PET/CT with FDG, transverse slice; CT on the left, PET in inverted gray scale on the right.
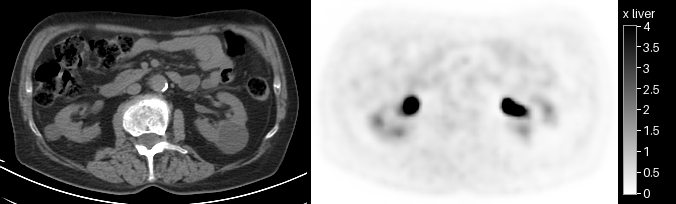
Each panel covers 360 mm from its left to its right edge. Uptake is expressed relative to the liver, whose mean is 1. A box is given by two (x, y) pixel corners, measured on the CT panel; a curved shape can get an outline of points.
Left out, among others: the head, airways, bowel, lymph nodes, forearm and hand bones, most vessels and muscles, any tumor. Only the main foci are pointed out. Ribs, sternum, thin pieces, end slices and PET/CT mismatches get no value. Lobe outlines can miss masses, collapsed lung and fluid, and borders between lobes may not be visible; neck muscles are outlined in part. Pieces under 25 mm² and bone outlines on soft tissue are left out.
Abdomen.
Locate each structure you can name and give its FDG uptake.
Left kidney at (194, 92)-(247, 145). The right kidney is at (55, 105)-(100, 142), about 1.4 x liver. Pancreas at (116, 69)-(138, 82). Aorta (150, 75)-(167, 91): about 0.8 x liver. The IVC is at (127, 83)-(140, 94). Left paraspinal muscles, (156, 153)-(210, 182), about 0.4 x liver. Right paraspinal muscles (91, 157)-(146, 183): about 0.5 x liver. Left psoas muscle: (173, 111)-(183, 140). The right psoas muscle is at (113, 115)-(125, 145). Vertebra, (123, 100)-(167, 136) and outline (162, 142) (179, 147) (185, 152) (165, 147) (156, 152) (151, 158) (153, 177) (149, 179) (148, 158) (141, 154) (136, 146) (150, 150), about 0.6 x liver. Right rib: (30, 122)-(39, 135). Left ribs: (274, 85)-(279, 93) and (266, 126)-(277, 137).
Increased uptake in or close to the left kidney lies at (190, 97)-(217, 117); peak above the display maximum of 4 x liver.
There is increased uptake at (88, 95)-(108, 116) (peak above the display maximum of 4 x liver).